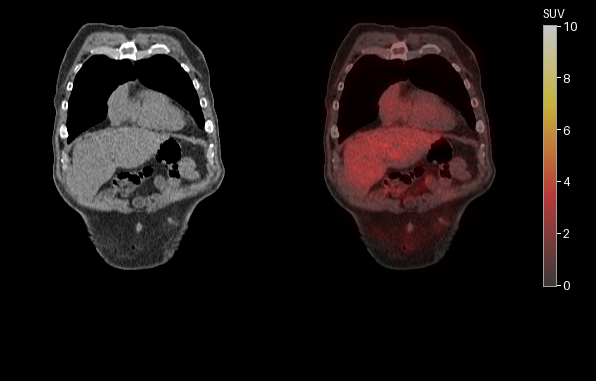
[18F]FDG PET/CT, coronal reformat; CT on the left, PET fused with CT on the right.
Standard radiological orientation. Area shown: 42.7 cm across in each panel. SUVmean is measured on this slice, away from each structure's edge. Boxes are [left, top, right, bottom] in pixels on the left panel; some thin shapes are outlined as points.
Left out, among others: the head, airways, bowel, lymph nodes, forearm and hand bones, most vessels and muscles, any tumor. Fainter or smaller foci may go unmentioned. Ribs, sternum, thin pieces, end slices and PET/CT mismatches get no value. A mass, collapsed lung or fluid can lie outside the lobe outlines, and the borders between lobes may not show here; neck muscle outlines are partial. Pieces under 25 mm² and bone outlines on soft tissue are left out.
The plane lies in the front part of the trunk.
The liver is at [71, 128, 167, 194], mean SUV 2.5. Middle lobe of the right lung, [68, 84, 117, 140], mean SUV 0.2, well below the liver. Upper lobe of the left lung [135, 56, 203, 127]: mean SUV 0.2, well below the liver. Upper lobe of the right lung [73, 56, 134, 89]: mean SUV 0.3, well below the liver. The stomach with its contents is at [155, 139, 178, 159], mean SUV 0.7, well below the liver. Right atrium, [107, 90, 140, 123], mean SUV 2.0, below the liver. Right ventricle, [132, 90, 182, 130], mean SUV 1.5, below the liver. The sternum is at [118, 41, 136, 59]. Right ribs: [75, 64, 81, 72] and [67, 83, 72, 89] and [62, 101, 67, 110] and [60, 124, 67, 136]. Left ribs: [165, 45, 169, 52] and [180, 64, 187, 72] and [193, 81, 197, 89] and [199, 99, 206, 106] and [205, 122, 212, 132] and [212, 141, 214, 145].